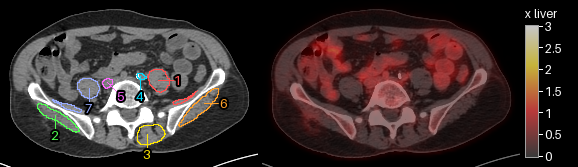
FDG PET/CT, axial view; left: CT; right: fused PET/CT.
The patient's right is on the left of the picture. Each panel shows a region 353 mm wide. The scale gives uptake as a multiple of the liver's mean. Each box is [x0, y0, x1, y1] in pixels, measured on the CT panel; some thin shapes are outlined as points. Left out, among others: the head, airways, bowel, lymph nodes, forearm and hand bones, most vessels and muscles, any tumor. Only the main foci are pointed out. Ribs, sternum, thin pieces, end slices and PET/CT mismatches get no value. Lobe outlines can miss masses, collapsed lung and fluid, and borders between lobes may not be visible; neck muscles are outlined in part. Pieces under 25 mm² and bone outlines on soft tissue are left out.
The slice passes through the pelvis.
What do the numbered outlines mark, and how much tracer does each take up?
1: left psoas and iliacus, mean uptake 0.2 times the liver's
2: right gluteus medius, mean uptake 0.3 times the liver's
3: left deep back muscles, mean uptake 0.2 times the liver's
4: left common iliac artery
5: right common iliac vein
6: left gluteus medius, mean uptake 0.2 times the liver's
7: right psoas and iliacus, mean uptake 0.2 times the liver's
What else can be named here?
Right common iliac artery: [120, 70, 126, 76]
Left iliac vein: [122, 76, 137, 81]
Right deep back muscles: [96, 124, 126, 146]; mean uptake 0.2 times the liver's
Left ilium: outline 216,68 223,71 222,83 208,90 187,108 171,134 166,128 168,111 191,101 208,84; mean uptake 0.4 times the liver's
Right ilium: outline 31,82 36,82 53,103 71,112 87,116 93,127 92,137 88,138 67,114 32,98 28,91; mean uptake 0.5 times the liver's
Sacrum: [93, 116, 99, 122] and [158, 112, 164, 117]
Vertebra: [100, 80, 147, 111] and outline 141,112 146,113 151,121 139,123 133,129 131,137 129,137 128,130 124,125 109,124 115,114 118,114 126,123 131,123 140,117; mean uptake 0.6 times the liver's